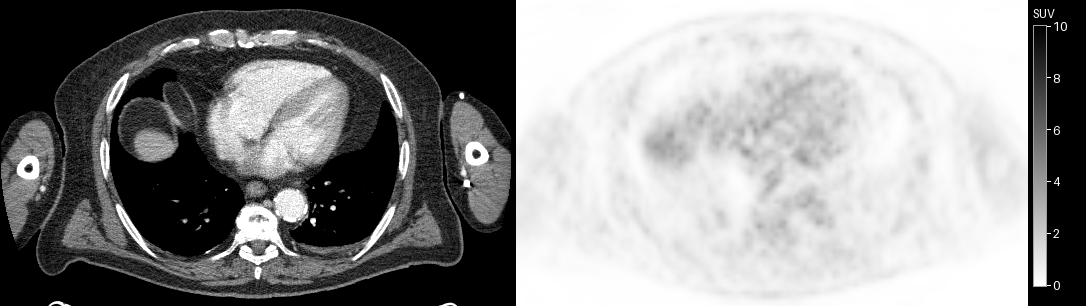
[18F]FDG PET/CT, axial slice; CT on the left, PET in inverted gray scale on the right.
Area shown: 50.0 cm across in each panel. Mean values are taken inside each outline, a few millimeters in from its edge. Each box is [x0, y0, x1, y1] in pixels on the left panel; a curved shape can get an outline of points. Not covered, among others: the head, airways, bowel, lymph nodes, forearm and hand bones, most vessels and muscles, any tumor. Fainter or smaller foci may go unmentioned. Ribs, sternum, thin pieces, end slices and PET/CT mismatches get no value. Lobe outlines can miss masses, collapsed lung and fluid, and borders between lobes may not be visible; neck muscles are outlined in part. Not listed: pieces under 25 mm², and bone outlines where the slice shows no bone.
Lower chest and upper abdomen.
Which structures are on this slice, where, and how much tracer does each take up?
[{"structure": "liver", "location": "[134, 129, 176, 161]", "uptake": "SUVmean about 3.1"}, {"structure": "left lower lobe", "location": "[291, 152, 396, 254]", "uptake": "SUVmean about 0.8, well below the liver"}, {"structure": "right lower lobe", "location": "[111, 118, 243, 257]", "uptake": "SUVmean about 0.7, well below the liver"}, {"structure": "right middle lobe", "location": "outline 161,68 170,70 174,77 166,78 160,84 159,97 132,95 117,112 121,99 134,84"}, {"structure": "left upper lobe", "location": "[354, 102, 397, 168]", "uptake": "SUVmean about 0.2, well below the liver"}, {"structure": "myocardium", "location": "outline 326,75 334,76 347,87 350,96 347,117 336,143 327,154 314,160 300,160 295,153 316,141 326,128 334,109 334,92 330,88 318,89 276,134 269,128 268,118 301,85", "uptake": "SUVmean about 1.6, below the liver"}, {"structure": "left atrium", "location": "[251, 139, 293, 171]"}, {"structure": "right atrium", "location": "[206, 95, 259, 158]", "uptake": "SUVmean about 2.2, below the liver"}, {"structure": "left ventricle", "location": "[277, 89, 334, 152]", "uptake": "SUVmean about 2.3, below the liver"}, {"structure": "right ventricle", "location": "[234, 61, 328, 120]", "uptake": "SUVmean about 2.0, below the liver"}, {"structure": "aorta", "location": "[274, 189, 307, 221]", "uptake": "SUVmean about 2.2, below the liver"}, {"structure": "left deep back muscles", "location": "[263, 258, 314, 278]", "uptake": "SUVmean about 1.0"}, {"structure": "right deep back muscles", "location": "[203, 259, 251, 280]", "uptake": "SUVmean about 0.8"}, {"structure": "left humerus", "location": "[465, 142, 488, 165]", "uptake": "SUVmean about 1.0"}, {"structure": "right humerus", "location": "[17, 156, 38, 179]", "uptake": "SUVmean about 0.9"}, {"structure": "sternum", "location": "[238, 34, 257, 46]"}, {"structure": "vertebrae (parts of three levels)", "location": "[238, 209, 276, 241] and [241, 246, 251, 252] and [266, 246, 276, 251] and [240, 250, 277, 265] and [255, 267, 260, 278]"}, {"structure": "right ribs", "location": "[107, 73, 128, 108] and [100, 139, 108, 177] and outline 117,204 122,207 126,217 130,219 143,245 153,254 147,252 124,226 117,211 and [208, 235, 239, 261]"}, {"structure": "left ribs", "location": "[380, 73, 400, 115] and [400, 141, 408, 177] and outline 392,205 394,205 393,214 385,225 384,231 368,247 367,251 354,258 368,245 378,225 and [276, 237, 298, 256]"}]